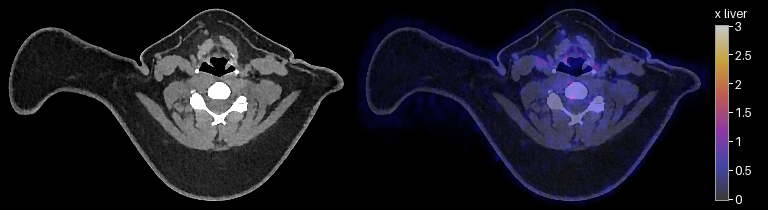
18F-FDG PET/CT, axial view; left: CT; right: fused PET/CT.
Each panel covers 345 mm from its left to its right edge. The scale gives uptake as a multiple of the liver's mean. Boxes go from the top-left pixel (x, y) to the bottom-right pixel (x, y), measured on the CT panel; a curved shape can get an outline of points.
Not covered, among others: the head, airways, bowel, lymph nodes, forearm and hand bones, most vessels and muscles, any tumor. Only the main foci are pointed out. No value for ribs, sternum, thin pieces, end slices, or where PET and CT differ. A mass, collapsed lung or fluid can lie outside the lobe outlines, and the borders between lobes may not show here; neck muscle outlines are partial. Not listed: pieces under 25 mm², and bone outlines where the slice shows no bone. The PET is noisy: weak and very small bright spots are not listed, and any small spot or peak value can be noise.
Middle of the neck.
Structures:
Cervical vertebrae (parts of two levels): (209, 82) to (228, 98) and (191, 95) to (204, 104) and (234, 96) to (245, 103) and (192, 104) to (207, 109) and (231, 105) to (245, 111) and (211, 116) to (225, 126)